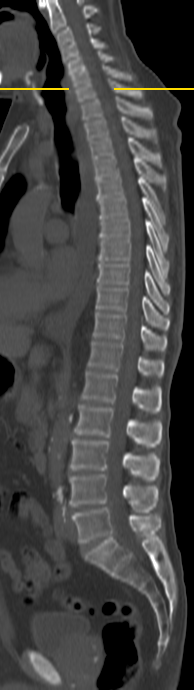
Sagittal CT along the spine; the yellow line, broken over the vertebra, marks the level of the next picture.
The line crosses the C7 vertebral body.
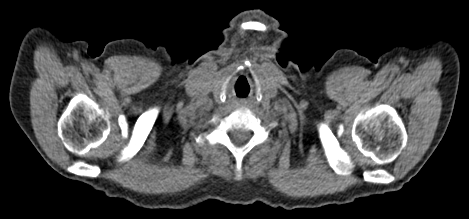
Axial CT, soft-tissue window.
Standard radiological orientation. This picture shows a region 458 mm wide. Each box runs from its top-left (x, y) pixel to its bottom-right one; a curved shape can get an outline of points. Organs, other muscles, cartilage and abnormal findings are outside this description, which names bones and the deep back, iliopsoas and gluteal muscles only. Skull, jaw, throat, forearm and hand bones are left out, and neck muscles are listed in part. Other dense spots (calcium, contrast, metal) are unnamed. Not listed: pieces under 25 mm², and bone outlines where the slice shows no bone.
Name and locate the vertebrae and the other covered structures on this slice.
C7 vertebra at outline (235, 111) (256, 117) (260, 127) (276, 122) (262, 141) (243, 154) (239, 169) (232, 151) (222, 142) (209, 139) (221, 122) (219, 119) (217, 122) (209, 120) (214, 117) (223, 119). The part of T1 is at (197, 134) to (210, 142). The left clavicle is at (319, 123) to (353, 173). Right clavicle: outline (155, 107) (155, 118) (140, 147) (125, 159) (120, 159) (115, 149) (129, 140) (138, 119). Left humerus at (352, 104) to (406, 163). Right humerus at (58, 93) to (110, 154). Left scapula: (364, 169) to (392, 183) and (334, 127) to (341, 139). Right scapula: (69, 161) to (99, 176) and outline (120, 116) (125, 118) (131, 128) (130, 136) (124, 144) (109, 151) (107, 148) (115, 143) (122, 134) (119, 124). The left deep back muscles (part) are at (248, 145) to (273, 173). Right deep back muscles (part) at (200, 145) to (230, 170).